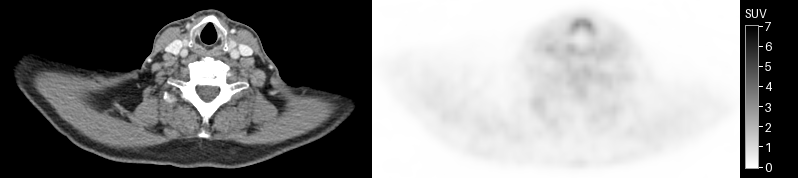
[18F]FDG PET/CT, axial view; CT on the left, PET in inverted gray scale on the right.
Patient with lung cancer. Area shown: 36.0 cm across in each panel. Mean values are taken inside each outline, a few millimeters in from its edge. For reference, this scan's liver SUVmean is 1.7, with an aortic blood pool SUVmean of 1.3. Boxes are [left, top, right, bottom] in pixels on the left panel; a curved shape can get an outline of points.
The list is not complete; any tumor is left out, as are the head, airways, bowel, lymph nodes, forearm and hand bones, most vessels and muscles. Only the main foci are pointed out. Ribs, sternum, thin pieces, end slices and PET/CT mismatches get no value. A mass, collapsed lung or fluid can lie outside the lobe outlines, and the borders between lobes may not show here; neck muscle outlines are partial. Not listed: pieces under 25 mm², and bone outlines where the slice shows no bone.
Lower neck.
The left thyroid lobe is at [228, 39, 235, 51]. Right thyroid lobe at [183, 39, 188, 46]. The left deep back muscles (part) are at [213, 106, 243, 136], SUVmean about 0.8. Right deep back muscles (part) [167, 103, 196, 133]: SUVmean about 0.8. The vertebrae (parts of three levels) are at [189, 59, 228, 76] and outline 190,68 200,79 214,80 225,72 223,81 227,85 246,82 248,87 230,94 204,122 197,106 177,85 167,82 169,79 189,82 192,79 and [164, 92, 172, 101], SUVmean about 1.1.
Focal uptake in the lower neck, near the midline, in front of the spine, at [202, 20, 218, 28]: peak SUV 3.1 in this picture.